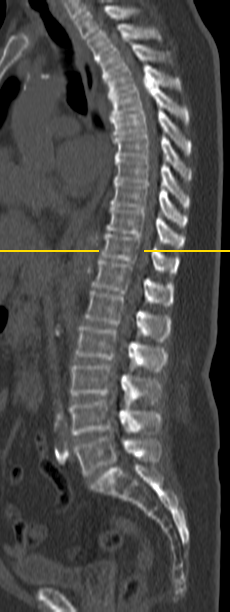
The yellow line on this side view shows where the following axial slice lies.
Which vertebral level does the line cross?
The line runs through the body of T11.
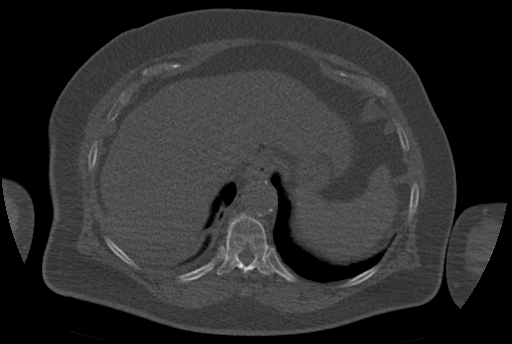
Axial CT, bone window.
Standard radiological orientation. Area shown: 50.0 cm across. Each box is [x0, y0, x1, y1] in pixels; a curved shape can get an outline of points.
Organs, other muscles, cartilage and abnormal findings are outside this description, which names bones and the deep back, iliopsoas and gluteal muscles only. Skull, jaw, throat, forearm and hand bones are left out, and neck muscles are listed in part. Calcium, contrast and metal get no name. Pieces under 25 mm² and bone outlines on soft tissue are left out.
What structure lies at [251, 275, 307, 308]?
Left deep back muscles.
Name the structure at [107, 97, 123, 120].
Right 8th rib.
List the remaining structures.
Left 9th rib: [408, 184, 417, 222]
Left 11th rib: outline 271,248 274,250 278,261 294,279 286,279 274,271 267,256
T11 vertebra: [217, 215, 273, 274]
Right deep back muscles: [166, 274, 239, 304]
Left 10th rib: [338, 268, 376, 287]
Right 10th rib: [106, 238, 139, 268]
Right 9th rib: [87, 143, 96, 170]
Left 8th rib: [397, 128, 408, 150]
Right 11th rib: outline 220,247 223,248 223,257 213,269 194,279 181,279 180,275 188,274 208,264 217,255